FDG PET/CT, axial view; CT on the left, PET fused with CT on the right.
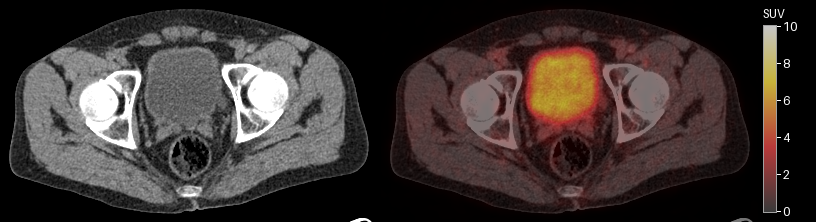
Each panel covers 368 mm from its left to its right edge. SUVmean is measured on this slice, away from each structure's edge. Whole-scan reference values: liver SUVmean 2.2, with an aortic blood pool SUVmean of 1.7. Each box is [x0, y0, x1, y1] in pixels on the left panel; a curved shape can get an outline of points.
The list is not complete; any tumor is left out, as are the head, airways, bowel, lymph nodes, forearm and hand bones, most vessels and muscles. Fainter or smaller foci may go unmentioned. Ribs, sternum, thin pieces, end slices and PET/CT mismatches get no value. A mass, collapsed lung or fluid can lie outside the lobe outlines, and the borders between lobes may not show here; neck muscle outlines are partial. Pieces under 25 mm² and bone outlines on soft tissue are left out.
The slice passes through the pelvis.
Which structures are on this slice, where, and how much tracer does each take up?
Structures:
- Urinary bladder: [145, 47, 221, 122]; peak SUV 7.1 in this picture
- Left external iliac or femoral artery: [247, 44, 255, 52]
- Right external iliac or femoral artery: [105, 52, 115, 60]
- Left external iliac or femoral vein: [234, 47, 244, 60]
- Right external iliac or femoral vein: [116, 55, 126, 64]
- Left gluteus maximus: outline 334,127 340,130 341,141 333,157 294,164 273,172 236,194 216,195 211,191 217,179 248,156; SUVmean about 0.6
- Right gluteus maximus: [34, 139, 167, 201]; SUVmean about 0.5
- Left gluteus medius: [296, 76, 338, 134]; SUVmean about 0.7
- Right gluteus medius: [24, 81, 64, 141]; SUVmean about 0.7
- Left gluteus minimus: outline 310,67 317,73 312,98 295,123 279,129 282,119 298,98 305,70; SUVmean about 0.7
- Right gluteus minimus: outline 59,95 90,134 76,131 57,114 54,101; SUVmean about 0.7
- Left iliopsoas: [250, 41, 295, 66]; SUVmean about 0.8
- Right iliopsoas: [65, 52, 110, 74]; SUVmean about 0.7
- Left hip bone around the acetabulum: [221, 64, 283, 141]; SUVmean about 0.8
- Right hip bone around the acetabulum: [88, 70, 141, 149]; SUVmean about 0.8
- Coccyx or lowest sacrum: [182, 185, 196, 195]
- Left femur: [248, 70, 288, 111]; SUVmean about 0.4
- Right femur: [78, 81, 117, 120]; SUVmean about 0.5